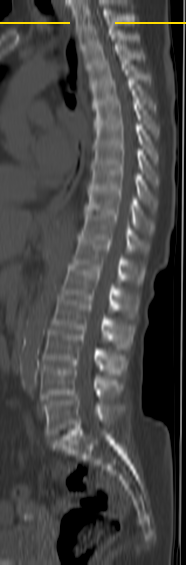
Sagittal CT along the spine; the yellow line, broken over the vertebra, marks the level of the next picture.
The line runs through the body of T1.
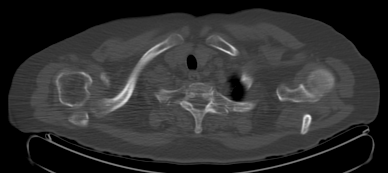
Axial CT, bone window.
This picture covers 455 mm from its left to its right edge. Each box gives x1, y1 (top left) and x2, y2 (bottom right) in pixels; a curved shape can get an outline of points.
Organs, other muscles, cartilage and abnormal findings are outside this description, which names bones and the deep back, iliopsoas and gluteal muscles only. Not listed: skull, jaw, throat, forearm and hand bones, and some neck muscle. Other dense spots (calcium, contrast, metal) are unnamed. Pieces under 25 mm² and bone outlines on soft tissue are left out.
The T1 vertebra is at outline 192,83 204,83 211,88 209,99 196,95 187,100 198,110 210,110 203,115 198,133 194,130 195,119 188,110 178,103 167,104 168,101 180,101. The part of T2 is at x1=206 y1=98 x2=227 y2=115. Left 1st rib: x1=241 y1=73 x2=251 y2=88. Left 2nd rib at x1=216 y1=93 x2=253 y2=111. Right 1st rib: x1=156 y1=90 x2=175 y2=102. Left clavicle: x1=212 y1=37 x2=239 y2=56. Right clavicle at outline 172,36 176,37 175,41 140,71 130,96 122,105 100,115 90,110 93,100 116,96 127,83 142,56. Left humerus: x1=303 y1=66 x2=335 y2=99. The right humerus is at x1=56 y1=70 x2=91 y2=108. Left scapula: x1=277 y1=83 x2=317 y2=102 and x1=301 y1=113 x2=312 y2=133. The right scapula is at x1=69 y1=107 x2=88 y2=124. Left deep back muscles at x1=204 y1=115 x2=228 y2=132. Right deep back muscles at x1=168 y1=109 x2=192 y2=130.